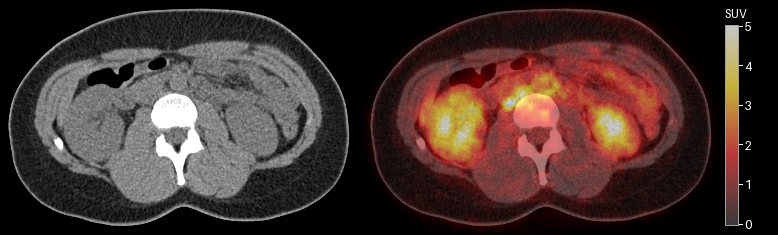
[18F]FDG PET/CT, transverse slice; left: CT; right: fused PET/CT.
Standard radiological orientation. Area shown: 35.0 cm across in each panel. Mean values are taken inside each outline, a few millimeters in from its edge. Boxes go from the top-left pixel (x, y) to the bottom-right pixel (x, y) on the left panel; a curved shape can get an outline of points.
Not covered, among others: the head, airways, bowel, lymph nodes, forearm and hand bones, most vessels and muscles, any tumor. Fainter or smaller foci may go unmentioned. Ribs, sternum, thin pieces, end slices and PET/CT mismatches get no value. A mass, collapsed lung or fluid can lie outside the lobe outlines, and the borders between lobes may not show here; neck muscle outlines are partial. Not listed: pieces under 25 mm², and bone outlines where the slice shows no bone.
Abdominal level.
Left kidney, (226, 107) to (276, 154), SUVmean 3.5. The right kidney is at (65, 89) to (122, 156), SUVmean 3.5. Liver: (57, 78) to (76, 126). The aorta is at (169, 73) to (185, 89), SUVmean 2.7. Inferior vena cava: (142, 87) to (156, 97). Left deep back muscles, (188, 146) to (244, 194), SUVmean 0.8. The right deep back muscles are at (114, 153) to (173, 199), SUVmean 0.8. Left psoas, (197, 101) to (225, 136), SUVmean 0.9. The right psoas is at (126, 107) to (150, 145), SUVmean 1.3. Vertebrae (parts of two levels), (153, 93) to (202, 149) and (156, 135) to (164, 154) and outline (188, 140) (196, 151) (185, 155) (181, 169) (184, 182) (179, 183) (176, 164) (170, 157) (160, 154) (160, 150) (165, 143) (172, 147) (176, 155) (181, 155) (182, 146), SUVmean 2.2. Right rib: (54, 138) to (62, 148).
On PET there is increased uptake at (238, 114) to (260, 137), in or next to the left kidney (peak above SUV 5, the top of the scale). On PET there is increased uptake at (76, 114) to (88, 134), (93, 124) to (108, 145) and (108, 107) to (112, 112), in or next to the right kidney (brightest of these: peak above SUV 5, the top of the scale).
There is also increased uptake at (143, 90) to (162, 107) (peak above SUV 5, the top of the scale).